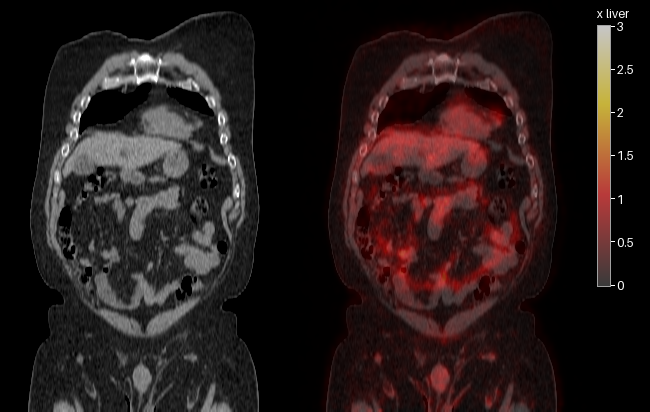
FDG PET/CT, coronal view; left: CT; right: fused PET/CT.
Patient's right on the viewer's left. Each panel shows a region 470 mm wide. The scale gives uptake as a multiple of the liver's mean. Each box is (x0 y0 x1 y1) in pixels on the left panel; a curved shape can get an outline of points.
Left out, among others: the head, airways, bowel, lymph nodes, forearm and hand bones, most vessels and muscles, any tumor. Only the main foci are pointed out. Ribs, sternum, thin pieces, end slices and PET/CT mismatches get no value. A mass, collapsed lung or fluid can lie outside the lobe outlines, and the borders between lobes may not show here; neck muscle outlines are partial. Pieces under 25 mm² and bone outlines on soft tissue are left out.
The plane lies in the front part of the trunk.
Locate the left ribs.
At (207 97 214 105) and (218 115 224 124) and (221 134 226 143) and (228 156 234 168).
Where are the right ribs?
At (81 97 89 105) and (74 112 79 121) and (70 131 77 139) and (62 144 68 155).
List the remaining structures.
Right upper lobe: (129 84 149 99) and (105 91 109 93) and (119 94 122 96)
Left upper lobe: (168 87 210 111)
Sternum: (134 53 159 83)
Right middle lobe: (80 94 144 130); mean uptake 0.2 times the liver's
Stomach: (163 147 188 177) and (121 169 144 183); mean uptake 0.5 times the liver's
Liver: (63 131 179 177); mean uptake on this slice 0.7 times the whole liver's mean
Pancreas: (149 175 166 183)
Right ventricle: (144 106 191 136); mean uptake 0.7 times the liver's
Gallbladder: (73 156 93 174); mean uptake 0.5 times the liver's